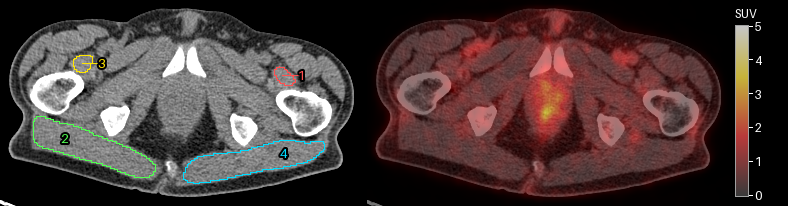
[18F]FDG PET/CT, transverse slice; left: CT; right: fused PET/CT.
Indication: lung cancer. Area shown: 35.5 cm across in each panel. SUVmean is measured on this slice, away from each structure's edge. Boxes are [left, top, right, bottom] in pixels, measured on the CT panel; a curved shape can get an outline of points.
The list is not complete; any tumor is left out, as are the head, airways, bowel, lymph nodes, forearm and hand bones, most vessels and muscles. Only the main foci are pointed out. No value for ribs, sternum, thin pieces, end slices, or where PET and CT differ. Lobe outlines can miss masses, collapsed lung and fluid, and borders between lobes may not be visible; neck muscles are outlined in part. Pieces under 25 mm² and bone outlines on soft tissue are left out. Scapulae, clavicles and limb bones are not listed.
The slice passes through the pelvis.
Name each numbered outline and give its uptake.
1: left iliopsoas, SUVmean about 0.9
2: right gluteus maximus, SUVmean about 0.5
3: right iliopsoas, SUVmean about 0.8
4: left gluteus maximus, SUVmean about 0.5
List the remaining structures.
Left hip bone: [231, 114, 257, 145] and [186, 46, 205, 77]; SUVmean about 1.0
Right hip bone: [100, 106, 128, 136] and [163, 48, 183, 76]; SUVmean about 1.1
Coccyx or lowest sacrum: [168, 164, 176, 173]